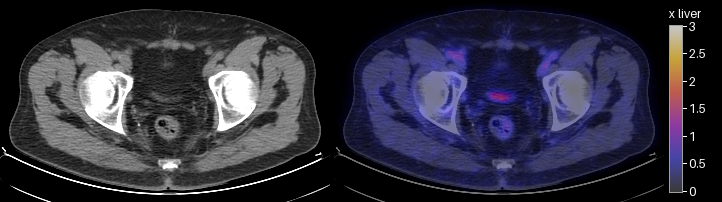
PET/CT with FDG, axial slice; left: CT; right: fused PET/CT.
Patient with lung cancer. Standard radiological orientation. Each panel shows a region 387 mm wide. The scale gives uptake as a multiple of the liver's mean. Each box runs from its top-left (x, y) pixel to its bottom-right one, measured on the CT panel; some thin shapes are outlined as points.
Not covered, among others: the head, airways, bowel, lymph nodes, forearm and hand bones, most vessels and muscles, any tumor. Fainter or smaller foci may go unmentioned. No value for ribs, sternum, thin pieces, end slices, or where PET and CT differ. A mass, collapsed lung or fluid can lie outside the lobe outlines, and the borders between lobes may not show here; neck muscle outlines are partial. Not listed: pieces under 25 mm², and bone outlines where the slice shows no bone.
Pelvis.
[{"structure": "left external iliac or femoral artery", "location": "(215, 52) to (223, 60)"}, {"structure": "right external iliac or femoral artery", "location": "(112, 52) to (121, 59)"}, {"structure": "left external iliac or femoral vein", "location": "(203, 60) to (215, 76)"}, {"structure": "right external iliac or femoral vein", "location": "(119, 55) to (131, 70)"}, {"structure": "left gluteus maximus", "location": "outline (293, 109) (296, 111) (297, 130) (288, 143) (218, 168) (204, 171) (195, 168) (194, 164) (208, 152) (275, 122)", "uptake": "mean uptake 0.3 times the liver's"}, {"structure": "right gluteus maximus", "location": "(39, 114) to (145, 171)", "uptake": "mean uptake 0.3 times the liver's"}, {"structure": "left gluteus medius", "location": "(274, 58) to (300, 114)", "uptake": "mean uptake 0.3 times the liver's"}, {"structure": "right gluteus medius", "location": "(28, 61) to (59, 113)", "uptake": "mean uptake 0.3 times the liver's"}, {"structure": "left gluteus minimus", "location": "(258, 59) to (276, 110)", "uptake": "mean uptake 0.3 times the liver's"}, {"structure": "right gluteus minimus", "location": "(59, 72) to (83, 115)", "uptake": "mean uptake 0.4 times the liver's"}, {"structure": "left iliopsoas", "location": "(220, 40) to (260, 70)", "uptake": "mean uptake 0.3 times the liver's"}, {"structure": "right iliopsoas", "location": "(77, 43) to (114, 69)", "uptake": "mean uptake 0.3 times the liver's"}, {"structure": "left hip bone around the acetabulum", "location": "(209, 71) to (254, 130)", "uptake": "mean uptake 0.3 times the liver's"}, {"structure": "right hip bone around the acetabulum", "location": "(86, 71) to (131, 133)", "uptake": "mean uptake 0.4 times the liver's"}, {"structure": "coccyx or lowest sacrum", "location": "(162, 160) to (176, 168)"}, {"structure": "left femur", "location": "(225, 77) to (256, 107)", "uptake": "mean uptake 0.1 times the liver's"}, {"structure": "right femur", "location": "(80, 75) to (113, 110)", "uptake": "mean uptake 0.2 times the liver's"}]